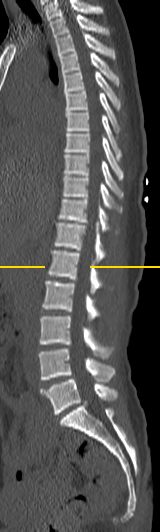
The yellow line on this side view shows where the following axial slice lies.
Level: L1.
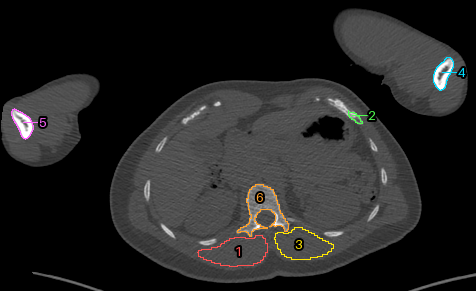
CT, axial slice, bone window.
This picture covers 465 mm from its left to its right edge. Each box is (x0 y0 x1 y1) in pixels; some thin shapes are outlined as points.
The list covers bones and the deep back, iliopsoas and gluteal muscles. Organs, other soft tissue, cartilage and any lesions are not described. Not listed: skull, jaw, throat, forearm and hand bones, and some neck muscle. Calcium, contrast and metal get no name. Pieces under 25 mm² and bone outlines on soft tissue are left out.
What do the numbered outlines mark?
1: right paraspinal muscles
2: left rib 8
3: left paraspinal muscles
4: left humerus
5: right humerus
6: L1
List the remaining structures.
Left rib 9: (369 138 376 151)
Left rib 10: (381 169 387 183)
Left rib 11: (368 206 377 220)
Left rib 12: (324 232 342 236)
Right rib 8: (183 118 188 123)
Right rib 9: (155 136 166 151)
Right rib 10: (144 180 150 200)
Right rib 11: (161 224 174 237)
Right rib 12: (198 238 214 245)